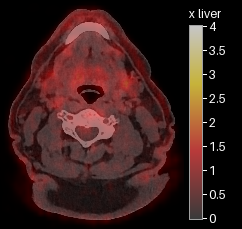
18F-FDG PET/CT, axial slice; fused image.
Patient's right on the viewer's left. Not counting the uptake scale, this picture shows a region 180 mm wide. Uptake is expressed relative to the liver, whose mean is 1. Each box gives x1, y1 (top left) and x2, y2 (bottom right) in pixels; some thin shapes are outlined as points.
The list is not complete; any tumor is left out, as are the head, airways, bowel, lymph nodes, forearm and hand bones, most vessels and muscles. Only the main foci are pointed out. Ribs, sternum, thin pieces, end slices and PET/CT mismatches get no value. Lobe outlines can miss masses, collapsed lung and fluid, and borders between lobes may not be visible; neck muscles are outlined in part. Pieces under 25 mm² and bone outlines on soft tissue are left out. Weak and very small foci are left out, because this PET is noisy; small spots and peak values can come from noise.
Level of the middle cervical spine.
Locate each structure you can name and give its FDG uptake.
The cervical vertebra is at x1=56 y1=108 x2=118 y2=149, about 0.9 x liver.